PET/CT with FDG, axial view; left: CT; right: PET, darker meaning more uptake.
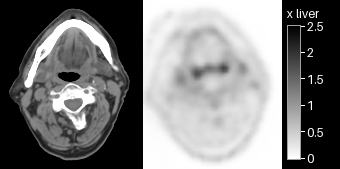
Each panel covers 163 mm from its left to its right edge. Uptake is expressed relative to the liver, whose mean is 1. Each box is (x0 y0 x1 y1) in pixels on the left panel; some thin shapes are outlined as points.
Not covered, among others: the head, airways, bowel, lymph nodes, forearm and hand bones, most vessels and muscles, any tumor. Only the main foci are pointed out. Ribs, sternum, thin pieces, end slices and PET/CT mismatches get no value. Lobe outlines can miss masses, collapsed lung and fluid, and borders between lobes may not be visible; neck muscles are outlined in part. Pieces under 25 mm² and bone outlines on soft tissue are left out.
Level of the upper cervical spine.
| Structure | Location | Uptake |
|---|---|---|
| cervical vertebrae (parts of two levels) | (51 83 95 111) and (67 112 85 129) | mean uptake 0.7 times the liver's |
Focal uptake at the level of the upper neck, near the midline, in front of the spine, at (75 64 84 72): peak uptake 1.8 times the liver's mean. A focus of increased uptake lies at the level of the upper neck, right of the midline, in front of the spine, at (50 69 61 77); peak uptake 1.7 times the liver's mean.